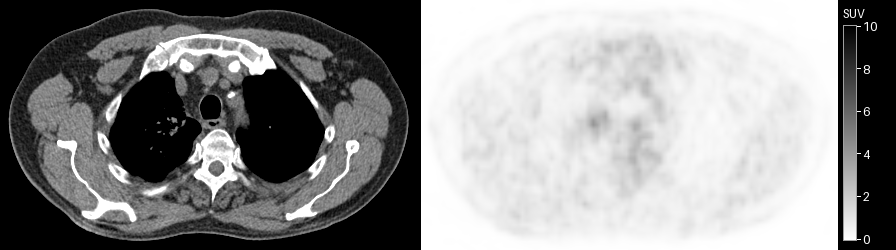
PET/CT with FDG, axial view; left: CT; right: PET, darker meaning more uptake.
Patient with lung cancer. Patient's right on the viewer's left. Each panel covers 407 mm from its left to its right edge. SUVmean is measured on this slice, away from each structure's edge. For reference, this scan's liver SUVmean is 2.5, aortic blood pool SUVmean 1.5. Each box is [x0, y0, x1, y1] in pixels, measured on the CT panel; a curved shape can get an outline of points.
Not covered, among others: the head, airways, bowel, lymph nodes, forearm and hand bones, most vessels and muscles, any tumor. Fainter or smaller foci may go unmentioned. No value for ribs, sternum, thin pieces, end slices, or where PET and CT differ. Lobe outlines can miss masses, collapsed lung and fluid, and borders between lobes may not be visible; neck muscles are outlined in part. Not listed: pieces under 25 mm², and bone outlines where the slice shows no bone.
The slice passes through the chest.
[{"structure": "left lower lobe", "location": "[245, 157, 294, 181]"}, {"structure": "left upper lobe", "location": "[237, 71, 322, 173]", "uptake": "SUVmean 0.4, well below the liver"}, {"structure": "right upper lobe", "location": "[111, 73, 199, 179]", "uptake": "SUVmean 0.7, well below the liver"}, {"structure": "left deep back muscles", "location": "[218, 183, 250, 210]", "uptake": "SUVmean 0.7"}, {"structure": "right deep back muscles", "location": "[174, 182, 208, 210]", "uptake": "SUVmean 1.0"}, {"structure": "left clavicle", "location": "[228, 59, 240, 71]"}, {"structure": "right clavicle", "location": "[179, 58, 192, 71]"}, {"structure": "left scapula", "location": "outline 349,140 356,141 358,149 350,156 345,174 313,202 311,208 315,213 288,219 287,213 324,192 344,171 346,143", "uptake": "SUVmean 0.9"}, {"structure": "right scapula", "location": "outline 59,140 75,141 73,161 80,177 104,199 127,203 135,220 131,221 120,209 107,210 95,218 83,215 83,211 97,206 97,199 75,175 71,152 59,146", "uptake": "SUVmean 1.2"}, {"structure": "sternum", "location": "[180, 34, 240, 57]"}, {"structure": "vertebrae (parts of two levels)", "location": "[201, 129, 233, 145] and outline 206,148 223,153 230,151 231,167 248,180 248,185 239,178 228,179 217,188 212,198 211,186 194,175 201,167", "uptake": "SUVmean 1.9"}, {"structure": "right ribs", "location": "[140, 43, 167, 79] and [106, 94, 120, 121] and [98, 134, 108, 153] and [189, 145, 200, 163] and [109, 165, 128, 182] and [148, 187, 166, 193]"}, {"structure": "left ribs", "location": "[249, 43, 274, 75] and [300, 83, 317, 107] and [325, 126, 333, 142] and [234, 149, 243, 167] and [309, 156, 324, 179]"}]
Focal uptake in the chest, right of the midline, next to the right upper lobe, at [170, 119, 176, 126]: peak SUV 4.1 in this picture.